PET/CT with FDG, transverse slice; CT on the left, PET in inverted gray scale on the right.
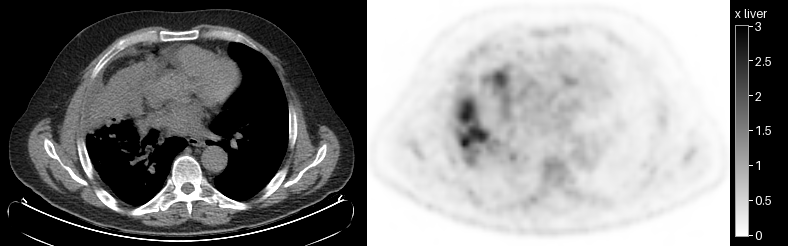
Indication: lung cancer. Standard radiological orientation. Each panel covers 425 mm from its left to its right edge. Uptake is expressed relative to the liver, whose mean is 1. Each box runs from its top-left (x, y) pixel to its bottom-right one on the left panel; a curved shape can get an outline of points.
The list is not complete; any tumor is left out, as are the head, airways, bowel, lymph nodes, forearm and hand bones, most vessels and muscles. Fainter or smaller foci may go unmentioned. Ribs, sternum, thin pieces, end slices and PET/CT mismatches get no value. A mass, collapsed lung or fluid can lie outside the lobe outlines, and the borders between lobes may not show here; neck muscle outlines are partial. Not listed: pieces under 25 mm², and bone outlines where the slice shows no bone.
Thoracic level.
Anatomy and uptake:
Lower lobe of the left lung: (212, 93) to (288, 199); about 0.3 x liver
Lower lobe of the right lung: (87, 118) to (187, 206); about 0.6 x liver
Middle lobe of the right lung: (91, 95) to (105, 111) and (88, 122) to (99, 133)
Upper lobe of the left lung: (213, 43) to (283, 125); about 0.2 x liver
Heart muscle: (193, 59) to (239, 107); about 1.0 x liver
Left atrium: (164, 102) to (204, 133); about 0.8 x liver
Right atrium: (144, 66) to (158, 101)
Left ventricle: (213, 73) to (225, 87)
Right ventricle: (160, 45) to (214, 78); about 0.6 x liver
Aorta: (201, 145) to (228, 172) and (158, 76) to (187, 98); about 0.8 x liver
Left paraspinal muscles: (193, 203) to (223, 219); about 0.3 x liver
Right paraspinal muscles: (157, 203) to (186, 220); about 0.4 x liver
Left scapula: outline (323, 146) (325, 146) (323, 158) (316, 164) (307, 168) (295, 182) (285, 186) (286, 183) (295, 179) (303, 169) (313, 162) (318, 151)
Right scapula: outline (46, 140) (52, 144) (61, 162) (86, 184) (74, 179) (68, 170) (46, 151)
Sternum: (160, 30) to (198, 41)
Vertebrae (parts of two levels): (160, 157) to (215, 209) and (187, 202) to (191, 212); about 0.9 x liver
Right ribs: (92, 44) to (121, 76) and (78, 145) to (91, 177) and outline (170, 179) (172, 188) (160, 200) (156, 211) (134, 214) (136, 209) (154, 198) and (97, 191) to (117, 209)
Left ribs: (237, 36) to (254, 47) and (289, 110) to (296, 144) and (264, 172) to (284, 197) and outline (204, 179) (223, 196) (243, 204) (244, 208) (220, 206) (212, 192) (203, 186) (202, 181)
An area of increased uptake lies in the chest, right of the midline, next to the lower lobe of the right lung, covering (89, 97) to (122, 162); up to 2.8 x liver. There is a focus of increased uptake in the chest, right of the midline (up to 2.2 x liver), at (118, 71) to (142, 104).